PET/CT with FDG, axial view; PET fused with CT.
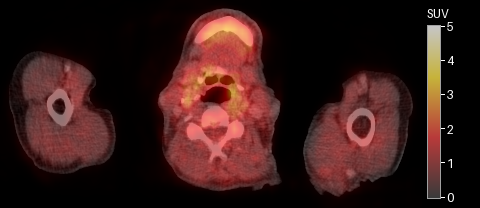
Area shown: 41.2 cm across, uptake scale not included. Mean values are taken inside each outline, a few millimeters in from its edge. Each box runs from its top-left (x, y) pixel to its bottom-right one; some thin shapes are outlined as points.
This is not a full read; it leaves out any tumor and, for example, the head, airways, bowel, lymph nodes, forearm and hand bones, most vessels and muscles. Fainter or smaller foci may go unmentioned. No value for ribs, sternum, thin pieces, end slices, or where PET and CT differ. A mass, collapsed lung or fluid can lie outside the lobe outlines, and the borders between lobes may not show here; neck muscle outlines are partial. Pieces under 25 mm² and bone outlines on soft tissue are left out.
Level of the middle cervical spine.
[{"structure": "left humerus", "location": "(347, 108) to (374, 147)", "uptake": "SUVmean about 0.8"}, {"structure": "right humerus", "location": "(47, 88) to (71, 126)", "uptake": "SUVmean about 0.5"}, {"structure": "cervical vertebrae (parts of two levels)", "location": "(203, 104) to (225, 121) and (221, 116) to (227, 124) and outline (234, 120) (242, 124) (243, 131) (239, 136) (228, 138) (221, 146) (225, 158) (219, 155) (211, 158) (212, 149) (206, 141) (188, 135) (188, 126) (192, 123) (198, 125) (213, 143) (217, 143)", "uptake": "SUVmean about 1.7"}]
There is a focus of increased uptake at the level of the middle of the neck, over 4 cm in front of the spine, near the midline (peak SUV 3.1 in this picture), at (207, 25) to (236, 36). A focus of increased uptake lies at the level of the middle of the neck, left of the midline, in front of the spine, at (229, 85) to (236, 97); peak SUV 3.0 in this picture.